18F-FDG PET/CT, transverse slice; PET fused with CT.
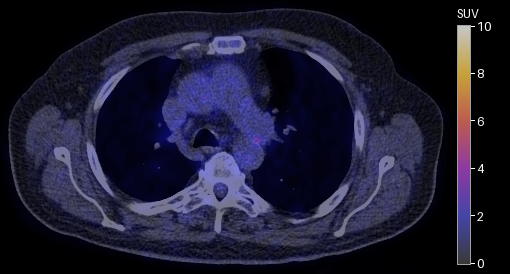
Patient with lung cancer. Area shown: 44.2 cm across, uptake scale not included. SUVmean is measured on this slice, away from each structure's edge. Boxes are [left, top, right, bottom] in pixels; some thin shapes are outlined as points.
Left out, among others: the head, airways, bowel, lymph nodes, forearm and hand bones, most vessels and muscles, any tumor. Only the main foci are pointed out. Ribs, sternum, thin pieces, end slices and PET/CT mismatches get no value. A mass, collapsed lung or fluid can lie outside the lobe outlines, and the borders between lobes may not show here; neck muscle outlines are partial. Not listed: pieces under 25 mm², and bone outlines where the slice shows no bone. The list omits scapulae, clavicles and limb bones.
The slice passes through the chest.
[{"structure": "left lower lobe", "location": "[252, 157, 344, 211]", "uptake": "SUVmean 0.5"}, {"structure": "left upper lobe", "location": "[264, 49, 352, 171]", "uptake": "SUVmean 0.5"}, {"structure": "right upper lobe", "location": "[96, 57, 198, 200]", "uptake": "SUVmean 0.5"}, {"structure": "aorta", "location": "[179, 75, 212, 113] and [233, 137, 264, 169]", "uptake": "SUVmean 1.6"}, {"structure": "pulmonary artery", "location": "[213, 66, 271, 143]", "uptake": "SUVmean 1.5"}, {"structure": "left deep back muscles", "location": "[225, 211, 261, 234]", "uptake": "SUVmean 0.6"}, {"structure": "right deep back muscles", "location": "[178, 207, 214, 233]", "uptake": "SUVmean 0.8"}, {"structure": "sternum", "location": "[209, 36, 245, 53]"}, {"structure": "vertebrae (parts of two levels)", "location": "[205, 152, 238, 174] and outline 210,177 233,180 233,191 252,203 255,216 249,216 233,205 202,204 185,213 182,211 186,200 206,190 and [214, 211, 222, 231]", "uptake": "SUVmean 0.9"}, {"structure": "right ribs", "location": "outline 124,69 126,69 123,76 104,98 101,106 95,109 96,100 105,84 and outline 88,144 94,149 101,173 114,196 105,190 91,168 and outline 201,171 202,189 186,198 179,210 168,208 150,214 133,210 136,204 157,203 190,187 199,179"}, {"structure": "left ribs", "location": "[308, 52, 341, 80] and [355, 112, 363, 149] and outline 241,176 243,176 244,184 268,205 269,208 266,211 259,212 253,201 239,192 238,182 and outline 344,186 346,186 346,190 343,196 328,213 312,217 318,213 319,206 324,201 and [290, 218, 307, 222]"}]